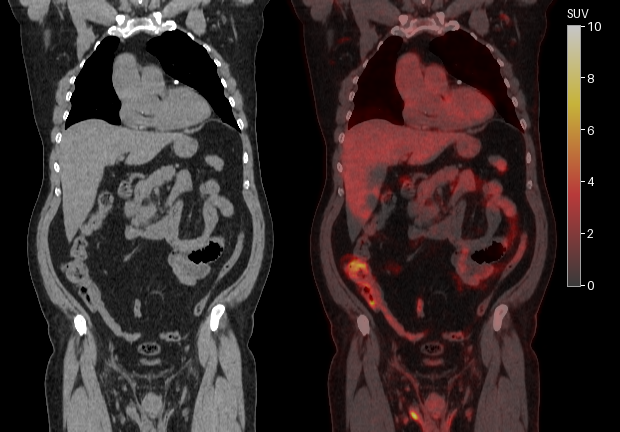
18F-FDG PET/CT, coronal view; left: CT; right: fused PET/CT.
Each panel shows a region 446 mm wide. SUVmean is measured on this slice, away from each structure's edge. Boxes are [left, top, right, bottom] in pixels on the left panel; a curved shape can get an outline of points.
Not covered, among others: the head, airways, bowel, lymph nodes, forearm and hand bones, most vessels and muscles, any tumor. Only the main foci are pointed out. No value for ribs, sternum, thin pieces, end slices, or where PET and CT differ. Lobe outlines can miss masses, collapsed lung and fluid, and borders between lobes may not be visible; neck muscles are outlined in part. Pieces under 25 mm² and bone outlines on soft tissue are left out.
The plane lies in the middle of the trunk.
| Structure | Location | Uptake |
|---|---|---|
| liver | outline 87,119 100,119 111,126 135,129 136,131 180,133 182,135 162,146 160,151 149,159 149,162 140,163 139,165 126,163 126,157 129,155 127,151 118,156 116,162 112,165 104,165 93,204 69,242 66,237 62,209 59,165 60,143 66,129 | SUVmean 2.1 |
| right middle lobe | [65, 91, 119, 127] | SUVmean 0.8 |
| left upper lobe | outline 167,31 180,31 195,44 205,49 208,58 215,63 216,76 220,80 225,99 229,101 230,113 238,128 223,121 222,117 214,111 211,104 211,96 204,88 187,85 180,79 168,74 157,56 148,50 148,42 153,38 160,37 162,33 | SUVmean 0.5 |
| right upper lobe | [74, 37, 119, 92] | SUVmean 0.5 |
| pancreas | outline 162,166 173,166 174,174 164,183 156,181 154,184 147,185 149,193 147,197 142,199 141,205 147,206 150,203 153,206 152,216 149,217 147,225 136,226 125,211 125,205 134,198 134,187 137,182 146,180 153,171 159,170 | SUVmean 1.3 |
| stomach | [173, 136, 196, 158] | SUVmean 1.6 |
| myocardium | [159, 86, 210, 127] | SUVmean 2.0 |
| right atrium | [118, 101, 147, 128] | SUVmean 1.6 |
| left ventricle | [172, 93, 204, 121] and [159, 103, 162, 111] | SUVmean 2.1 |
| right ventricle | [147, 114, 175, 132] | SUVmean 1.5 |
| aorta | [114, 56, 156, 111] | SUVmean 1.9 |
| portal and splenic vein | [118, 156, 123, 160] and [148, 185, 152, 190] and [155, 182, 160, 184] | - |
| pulmonary artery | [141, 66, 164, 95] | SUVmean 2.0 |
| left iliopsoas | [197, 313, 211, 365] | SUVmean 0.6 |
| right iliopsoas | [93, 348, 94, 359] | - |
| left ilium | [211, 304, 223, 330] | SUVmean 1.4 |
| right ilium | [74, 315, 84, 335] | - |
| left clavicle | [153, 12, 160, 23] | - |
| right clavicle | [116, 16, 124, 25] | - |
| sternum | [121, 19, 157, 37] | - |
| right ribs | [108, 26, 114, 34] and [94, 42, 99, 50] and [80, 61, 84, 67] and [70, 77, 74, 83] and [66, 93, 70, 100] and [63, 112, 67, 120] and [56, 133, 59, 142] and [54, 163, 58, 170] and [55, 189, 58, 193] | - |
| left ribs | [165, 21, 175, 30] and [187, 33, 193, 39] and [203, 45, 209, 51] and [214, 59, 219, 65] and [221, 79, 225, 86] and [228, 98, 233, 106] and [237, 119, 242, 128] and [244, 154, 246, 162] and [244, 180, 248, 188] | - |
There is a focus of increased uptake in the region below the hip bones, right of the midline (peak SUV 8.5 in this picture), at [127, 411, 135, 419].
There is increased uptake outside the named organs at [65, 259, 83, 275], [86, 299, 91, 305] and [80, 283, 86, 289] (brightest of these: peak SUV 6.8 in this picture).